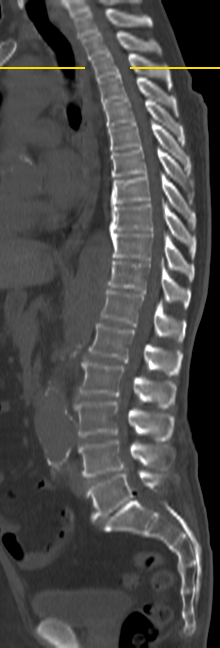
The yellow line on this side view shows where the following axial slice lies.
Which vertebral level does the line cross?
Level: T3.
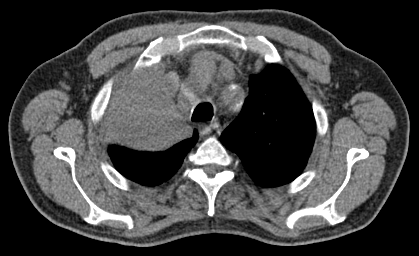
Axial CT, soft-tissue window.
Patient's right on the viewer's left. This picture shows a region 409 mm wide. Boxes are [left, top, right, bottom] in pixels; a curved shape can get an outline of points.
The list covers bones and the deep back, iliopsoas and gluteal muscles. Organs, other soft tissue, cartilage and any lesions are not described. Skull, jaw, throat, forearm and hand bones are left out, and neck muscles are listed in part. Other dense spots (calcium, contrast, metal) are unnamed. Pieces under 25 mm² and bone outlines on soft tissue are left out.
On this slice:
- T3 vertebra: [192, 138, 229, 165] and outline 195,170 209,179 229,173 232,175 231,180 225,181 215,193 211,215 209,198 201,185 190,177 190,172
- Left 1st rib: [258, 37, 280, 61]
- Left 2nd rib: [312, 102, 327, 133]
- Left 3rd rib: [289, 173, 313, 192]
- Right 1st rib: [135, 37, 160, 67]
- Right 2nd rib: [92, 84, 110, 119]
- Right 3rd rib: [103, 165, 126, 189]
- Sternum: [178, 25, 246, 49]
- Left scapula: outline 352,148 362,148 368,155 352,165 349,178 335,199 334,209 342,220 331,223 320,215 306,215 290,226 288,218 292,213 321,204 341,186 347,174 347,153
- Right scapula: outline 59,147 73,150 74,175 87,197 104,211 129,216 131,226 117,219 97,223 86,219 89,204 73,180 70,165 55,156 54,151
- Left deep back muscles: [218, 187, 248, 213]
- Right deep back muscles: [172, 185, 205, 213]